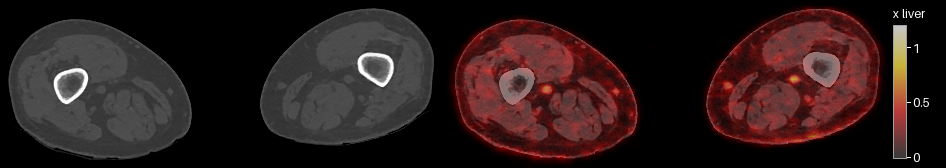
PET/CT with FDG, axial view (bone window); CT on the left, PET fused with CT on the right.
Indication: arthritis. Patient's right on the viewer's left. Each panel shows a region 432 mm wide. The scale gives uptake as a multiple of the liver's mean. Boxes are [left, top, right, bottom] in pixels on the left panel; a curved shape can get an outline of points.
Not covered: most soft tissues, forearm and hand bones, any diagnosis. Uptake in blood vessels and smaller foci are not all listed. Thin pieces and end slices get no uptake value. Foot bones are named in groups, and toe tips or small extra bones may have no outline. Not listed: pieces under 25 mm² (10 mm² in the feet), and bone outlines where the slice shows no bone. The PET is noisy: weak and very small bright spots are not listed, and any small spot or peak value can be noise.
Thighs.
Structures:
- Left femur: [358, 51, 394, 86]; mean uptake 0.1 times the liver's
- Right femur: [52, 67, 88, 104]; mean uptake 0.1 times the liver's